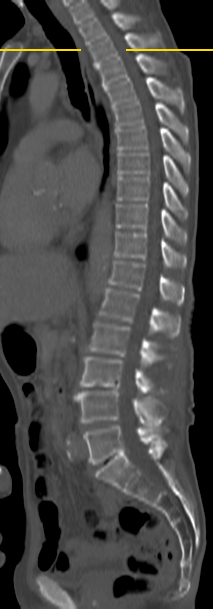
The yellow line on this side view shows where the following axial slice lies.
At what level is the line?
The line runs through the body of T3.
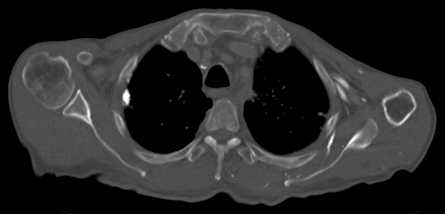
Axial CT, bone window.
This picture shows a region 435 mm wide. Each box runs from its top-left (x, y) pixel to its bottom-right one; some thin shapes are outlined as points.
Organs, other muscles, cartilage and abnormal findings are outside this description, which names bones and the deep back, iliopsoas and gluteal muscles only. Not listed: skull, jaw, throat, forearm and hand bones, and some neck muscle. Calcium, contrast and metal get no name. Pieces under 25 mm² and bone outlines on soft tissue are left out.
The T3 vertebra is at (206, 100) to (239, 130) and outline (206, 140) (210, 142) (216, 140) (218, 145) (226, 145) (227, 142) (239, 143) (234, 147) (230, 147) (223, 154) (219, 179) (215, 178) (218, 168) (218, 154) (211, 145) (207, 144). The part of T4 is at (238, 148) to (253, 164) and (189, 146) to (203, 161) and (229, 138) to (239, 142) and (204, 135) to (213, 141). Left rib 1: (280, 28) to (289, 48). The left rib 2 is at (314, 60) to (334, 91). Left rib 3: (324, 114) to (337, 134). Left rib 4 at (264, 152) to (316, 167) and (246, 142) to (262, 159). The right rib 2 is at (118, 55) to (136, 83). The right rib 3 is at (113, 112) to (125, 134). Right rib 4: outline (198, 138) (200, 138) (198, 143) (186, 156) (174, 161) (149, 162) (135, 153) (137, 151) (147, 154) (171, 154) (184, 149). The sternum is at (194, 12) to (267, 35). Right clavicle at (193, 29) to (206, 42). Left humerus: (382, 88) to (416, 126). Right humerus at (22, 52) to (74, 109). Left scapula at outline (369, 119) (374, 121) (377, 130) (363, 149) (346, 151) (320, 173) (304, 181) (285, 184) (287, 177) (305, 178) (328, 166). Right scapula at outline (77, 89) (89, 105) (99, 137) (125, 162) (141, 167) (143, 176) (109, 151) (90, 126) (62, 113) (62, 108) and (77, 51) to (90, 63). Left paraspinal muscles: (224, 154) to (251, 178). The right paraspinal muscles are at (186, 152) to (214, 179).